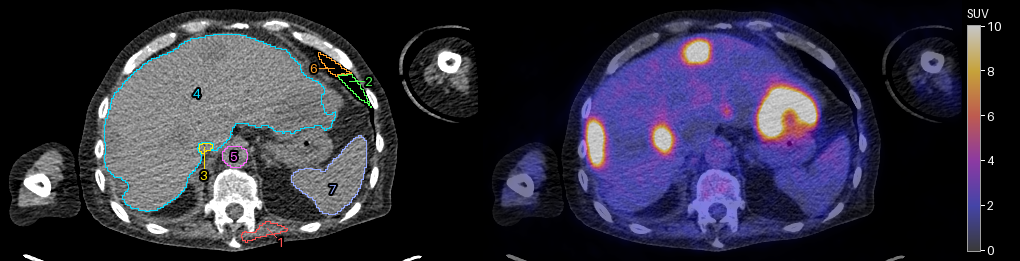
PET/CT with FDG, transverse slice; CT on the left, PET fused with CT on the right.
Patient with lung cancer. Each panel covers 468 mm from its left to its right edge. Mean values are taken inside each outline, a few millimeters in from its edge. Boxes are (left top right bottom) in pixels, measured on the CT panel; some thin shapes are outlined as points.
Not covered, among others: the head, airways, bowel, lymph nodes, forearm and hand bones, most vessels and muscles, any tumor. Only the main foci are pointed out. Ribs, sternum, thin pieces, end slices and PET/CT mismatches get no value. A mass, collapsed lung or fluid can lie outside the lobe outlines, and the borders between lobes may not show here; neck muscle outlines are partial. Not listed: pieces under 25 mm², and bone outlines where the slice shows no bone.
Lower chest and upper abdomen.
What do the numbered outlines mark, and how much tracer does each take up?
1: left deep back muscles, SUVmean 1.3
2: left lower lobe
3: inferior vena cava
4: liver, SUVmean 3.2 outside the foci
5: aorta, SUVmean 2.4
6: left upper lobe
7: spleen, SUVmean 1.9
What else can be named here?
Left adrenal gland: (262 154 274 167)
Stomach: (267 126 332 167) and (322 89 337 113); SUVmean 3.4; within 1 cm of its outline or inside it: peak above SUV 10, the top of the scale
Right deep back muscles: (185 223 229 242); SUVmean 1.6
Left humerus: (438 52 460 82); SUVmean 0.8
Right humerus: (24 173 50 196); SUVmean 0.8
Vertebrae (parts of two levels): (210 169 257 231) and (231 240 238 247); SUVmean 2.5
Right ribs: (125 54 138 71) and (99 98 107 116) and (96 140 103 156) and (96 169 103 190) and (111 201 127 220) and (206 204 211 211) and (147 225 166 233)
Left ribs: (332 49 351 67) and (367 89 377 107) and (376 134 383 151) and (370 168 377 187) and (341 203 360 220) and (302 223 320 230)
There is a focus of increased uptake in the liver (peak above SUV 10, the top of the scale), at (167 117 193 156). Focal uptake in the liver, at (101 116 124 169): peak above SUV 10, the top of the scale. There is a focus of increased uptake in the liver (peak above SUV 10, the top of the scale), at (196 38 229 67). There is a focus of increased uptake in the liver (peak SUV 5.6 in this picture), at (239 106 247 115).